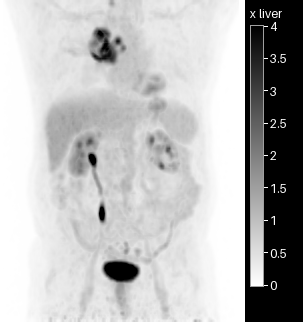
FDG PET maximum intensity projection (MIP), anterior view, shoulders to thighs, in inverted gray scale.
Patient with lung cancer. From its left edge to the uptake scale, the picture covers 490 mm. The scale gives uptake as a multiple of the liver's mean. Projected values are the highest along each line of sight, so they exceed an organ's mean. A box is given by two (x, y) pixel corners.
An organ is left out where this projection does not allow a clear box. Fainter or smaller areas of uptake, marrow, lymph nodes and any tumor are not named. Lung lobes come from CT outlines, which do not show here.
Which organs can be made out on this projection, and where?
From top to bottom:
Right thyroid lobe: (108, 0)-(122, 17); projected value about 0.9 x the liver's mean
Liver: (45, 94)-(154, 177); projected value about 1.1 x the liver's mean
Spleen: (152, 101)-(198, 152); projected value about 0.9 x the liver's mean
Left kidney: (143, 124)-(181, 187); peak uptake 2.7 times the liver's mean
Right kidney: (65, 136)-(99, 185); peak over 4 x liver, where the scale ends
Urinary bladder: (101, 259)-(140, 285); peak over 4 x liver, where the scale ends
An area of increased uptake lies in the chest, right of the midline, covering (88, 26)-(126, 62); peak over 4 x liver, where the scale ends.
Further areas of uptake project over the abdomen or pelvis at (98, 204)-(105, 222); peak over 4 x liver, where the scale ends.